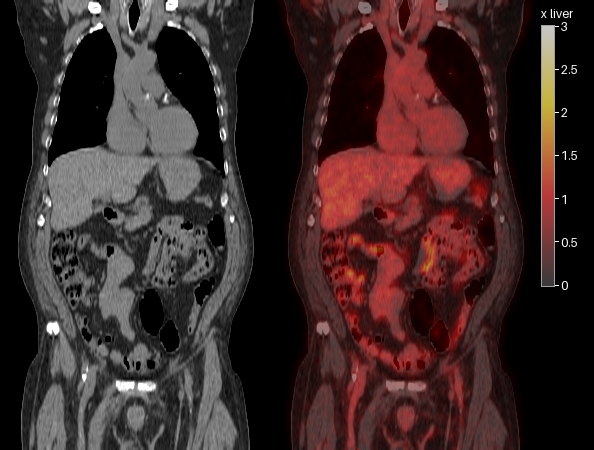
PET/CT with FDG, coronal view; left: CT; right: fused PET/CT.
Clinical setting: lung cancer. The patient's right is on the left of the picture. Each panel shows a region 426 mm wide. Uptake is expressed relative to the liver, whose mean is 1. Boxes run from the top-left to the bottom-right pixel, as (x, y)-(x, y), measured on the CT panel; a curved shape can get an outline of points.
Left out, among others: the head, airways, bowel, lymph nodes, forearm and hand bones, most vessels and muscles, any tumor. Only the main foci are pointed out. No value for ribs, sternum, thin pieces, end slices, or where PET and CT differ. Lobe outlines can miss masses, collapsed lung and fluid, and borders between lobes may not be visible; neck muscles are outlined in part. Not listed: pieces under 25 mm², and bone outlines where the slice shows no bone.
The plane lies in the middle of the trunk.
| Structure | Location | Uptake |
|---|---|---|
| liver | (48, 147)-(163, 230) | mean uptake on this slice 1.0 times the whole liver's mean |
| left lower lobe | outline (198, 153) (210, 153) (211, 156) (220, 156) (223, 162) (223, 171) (221, 171) (221, 169) (215, 165) (215, 162) (212, 161) (211, 158) (205, 158) (204, 155) (198, 155) | - |
| right lower lobe | outline (64, 141) (100, 141) (100, 143) (95, 143) (94, 146) (76, 146) (75, 149) (59, 152) (58, 155) (51, 159) (50, 165) (48, 165) (48, 153) (51, 149) (51, 144) (63, 144) | - |
| right middle lobe | (52, 94)-(111, 143) | mean uptake 0.2 times the liver's |
| left upper lobe | (156, 28)-(221, 155) | mean uptake 0.2 times the liver's |
| right upper lobe | (61, 28)-(115, 96) | mean uptake 0.2 times the liver's |
| pancreas | (125, 206)-(151, 230) | - |
| stomach | (159, 156)-(201, 202) and (134, 197)-(146, 208) | mean uptake 0.9 times the liver's |
| left thyroid lobe | (138, 0)-(151, 30) | mean uptake 0.6 times the liver's |
| right thyroid lobe | (120, 3)-(127, 27) | - |
| myocardium | outline (161, 106) (184, 106) (195, 119) (198, 125) (198, 140) (188, 152) (167, 155) (166, 152) (154, 152) (149, 146) (149, 131) (154, 137) (155, 143) (160, 144) (161, 147) (184, 147) (191, 140) (193, 131) (186, 116) (182, 115) (181, 111) (160, 111) | mean uptake 0.5 times the liver's |
| right atrium | (106, 100)-(144, 152) | mean uptake 0.8 times the liver's |
| left ventricle | (147, 109)-(192, 146) | mean uptake 0.8 times the liver's |
| aorta | (124, 50)-(157, 118) | mean uptake 0.8 times the liver's |
| left femoral artery | (185, 369)-(191, 393) | - |
| right external iliac or femoral artery | (81, 362)-(87, 386) | - |
| right external iliac or femoral vein | (86, 369)-(95, 393) | mean uptake 0.9 times the liver's |
| portal and splenic vein | (99, 194)-(110, 202) | - |
| pulmonary artery | (141, 75)-(163, 96) | mean uptake 0.8 times the liver's |
| left iliopsoas | (207, 356)-(210, 361) | - |
| right iliopsoas | (59, 341)-(75, 377) | - |
| left pubic bone near the pubic tubercle | (138, 384)-(154, 390) | - |
| right pubic bone near the pubic tubercle | (116, 381)-(132, 390) | - |
| right ilium | (47, 322)-(58, 333) | - |
| left clavicle | (166, 0)-(176, 11) | - |
| right clavicle | (89, 3)-(99, 11) | - |
| right ribs | (90, 25)-(102, 33) and (77, 37)-(82, 43) and (66, 53)-(71, 61) and (59, 75)-(63, 83) and (53, 97)-(59, 105) and (51, 116)-(56, 124) and (45, 137)-(50, 146) and (44, 166)-(47, 174) and (43, 194)-(48, 199) | - |
| left ribs | (168, 22)-(179, 27) and (188, 31)-(194, 40) and (202, 47)-(208, 55) and (210, 66)-(215, 74) and (214, 87)-(219, 96) and (217, 106)-(222, 115) and (220, 128)-(225, 140) and (224, 162)-(227, 174) | - |